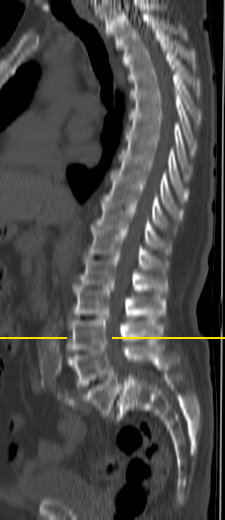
The yellow line on this side view shows where the following axial slice lies.
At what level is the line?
The line runs through the body of L3.
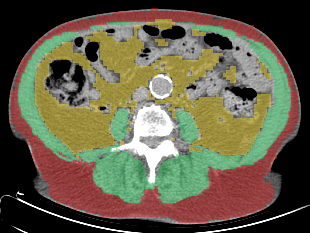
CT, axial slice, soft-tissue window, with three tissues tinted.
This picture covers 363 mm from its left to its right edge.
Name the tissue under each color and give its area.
Green: skeletal muscle, 147 cm²
Yellow: visceral fat, 172 cm²
Red: subcutaneous fat, 167 cm²